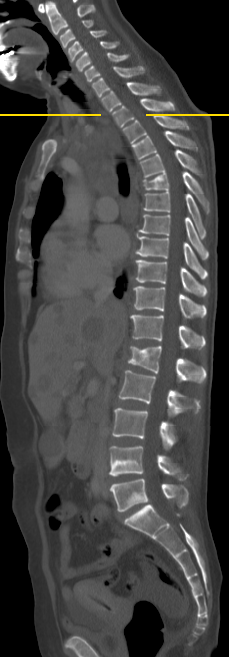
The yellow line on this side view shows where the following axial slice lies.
The line crosses the T2 vertebral body.
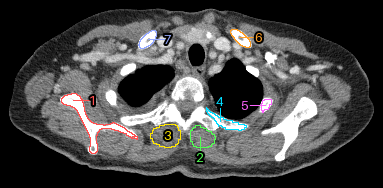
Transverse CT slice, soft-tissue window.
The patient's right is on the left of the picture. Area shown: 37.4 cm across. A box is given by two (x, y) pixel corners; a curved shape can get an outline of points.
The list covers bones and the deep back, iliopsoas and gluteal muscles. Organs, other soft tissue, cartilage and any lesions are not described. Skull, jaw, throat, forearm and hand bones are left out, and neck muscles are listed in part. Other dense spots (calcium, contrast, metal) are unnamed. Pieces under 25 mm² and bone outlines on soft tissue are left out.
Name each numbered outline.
1: right scapula
2: left deep back muscles
3: right deep back muscles
4: left 3rd rib
5: left 2nd rib
6: left clavicle
7: right clavicle
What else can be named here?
T2 vertebra: (171, 78)-(204, 100)
Part of T3: (154, 104)-(181, 124) and (193, 107)-(216, 131)
Left 1st rib: (247, 67)-(258, 75)
Right 1st rib: (121, 63)-(135, 75)
Right 2nd rib: (105, 91)-(115, 104)
Right 3rd rib: outline (166, 100) (163, 109) (153, 120) (135, 124) (124, 124) (121, 121) (121, 117) (150, 113)
Left scapula: outline (302, 98) (311, 100) (316, 112) (298, 125) (296, 137) (283, 159) (276, 160) (283, 137) (279, 133) (267, 132)